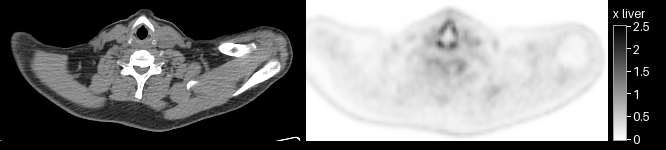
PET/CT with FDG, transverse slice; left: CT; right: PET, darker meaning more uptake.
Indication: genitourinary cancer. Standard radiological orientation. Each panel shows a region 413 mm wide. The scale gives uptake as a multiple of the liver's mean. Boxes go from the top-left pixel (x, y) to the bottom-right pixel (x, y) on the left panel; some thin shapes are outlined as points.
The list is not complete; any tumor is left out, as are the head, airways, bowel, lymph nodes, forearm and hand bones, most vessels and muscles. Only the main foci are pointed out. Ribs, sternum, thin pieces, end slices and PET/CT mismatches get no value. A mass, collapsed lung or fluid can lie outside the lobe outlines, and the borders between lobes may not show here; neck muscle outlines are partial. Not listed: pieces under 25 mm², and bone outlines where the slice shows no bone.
Lower neck.
[{"structure": "left deep back muscles (part)", "location": "(145, 78) to (165, 102)", "uptake": "mean uptake 0.4 times the liver's"}, {"structure": "right deep back muscles (part)", "location": "(113, 77) to (133, 96)", "uptake": "mean uptake 0.4 times the liver's"}, {"structure": "left clavicle", "location": "(219, 43) to (255, 57)", "uptake": "mean uptake 0.3 times the liver's"}, {"structure": "left scapula", "location": "outline (264, 43) (269, 44) (276, 53) (277, 70) (267, 78) (235, 94) (265, 64) (258, 49)", "uptake": "mean uptake 0.2 times the liver's"}, {"structure": "cervical vertebrae (parts of two levels)", "location": "(133, 50) to (151, 57) and outline (131, 56) (137, 61) (147, 61) (152, 56) (153, 65) (163, 62) (161, 71) (152, 73) (144, 81) (140, 98) (135, 95) (136, 79) (131, 73) (122, 73) (123, 67) (117, 62) (129, 63)", "uptake": "mean uptake 0.8 times the liver's"}]
Focal uptake in the lower neck, near the midline, in front of the spine, at (131, 41) to (137, 46): peak uptake 1.9 times the liver's mean. A focus of increased uptake lies in the lower neck, near the midline, next to the spine, at (144, 43) to (149, 47); peak uptake 1.6 times the liver's mean.